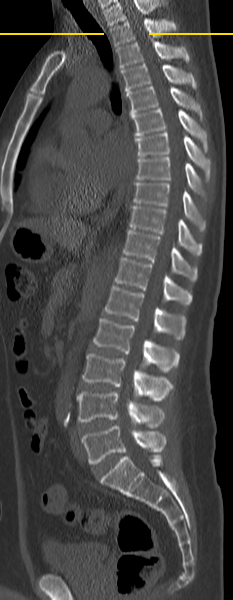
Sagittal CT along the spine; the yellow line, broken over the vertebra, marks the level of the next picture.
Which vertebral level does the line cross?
Level: T2.
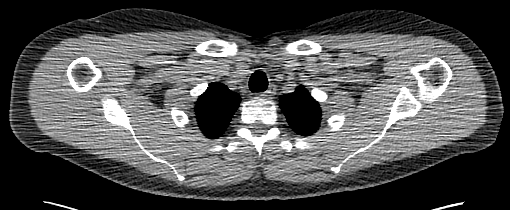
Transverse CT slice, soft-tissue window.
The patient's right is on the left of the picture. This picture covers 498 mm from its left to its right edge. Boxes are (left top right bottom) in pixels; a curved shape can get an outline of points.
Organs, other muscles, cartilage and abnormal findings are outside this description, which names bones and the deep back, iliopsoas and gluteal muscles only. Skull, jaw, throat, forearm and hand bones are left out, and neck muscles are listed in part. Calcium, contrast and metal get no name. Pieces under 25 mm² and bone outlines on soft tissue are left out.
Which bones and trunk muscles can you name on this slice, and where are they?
| Structure | Location |
|---|---|
| T2 vertebra | (241 97 275 123) and (239 132 277 153) |
| part of T3 | (279 140 291 150) and (227 141 238 151) and (267 128 277 134) and (239 129 249 133) |
| left 1st rib | (312 88 326 100) |
| left 2nd rib | (329 115 343 130) |
| left 3rd rib | (295 140 309 147) |
| right 1st rib | (190 81 206 94) |
| right 2nd rib | (172 108 188 125) |
| right 3rd rib | (210 145 221 150) |
| left clavicle | (286 40 320 54) |
| right clavicle | (196 40 235 56) |
| left humerus | (410 57 451 101) |
| right humerus | (67 57 101 92) |
| left scapula | outline 402,87 409,89 420,101 421,104 416,113 394,122 385,131 381,138 364,150 350,156 337,172 334,171 332,169 333,167 336,167 349,156 367,146 382,132 387,122 392,104 |
| right scapula | outline 106,98 113,98 122,107 137,140 143,148 165,162 153,159 141,148 128,129 114,125 106,118 102,104 102,101 and (169 165 183 179) |
| left deep back muscles | (264 143 289 168) |
| right deep back muscles | (226 141 254 171) |